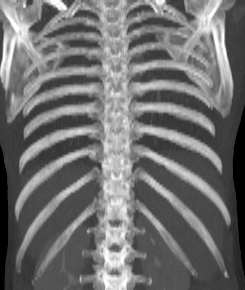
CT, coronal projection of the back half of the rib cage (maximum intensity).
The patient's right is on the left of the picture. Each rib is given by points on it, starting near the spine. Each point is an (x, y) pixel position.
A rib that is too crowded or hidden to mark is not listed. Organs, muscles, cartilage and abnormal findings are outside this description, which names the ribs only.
Right rib 2: (62, 13)
Left rib 2: (140, 3) (162, 4) (183, 16)
Right rib 3: (83, 20) (63, 23) (43, 32)
Left rib 3: (142, 15) (163, 16)
Right rib 4: (85, 35) (64, 38)
Left rib 4: (143, 29) (163, 30)
Right rib 5: (86, 51) (67, 53)
Left rib 5: (144, 46)
Right rib 6: (87, 70) (66, 71)
Left rib 6: (145, 66) (166, 64)
Right rib 7: (87, 88) (66, 89) (45, 96)
Left rib 7: (145, 87) (166, 84) (187, 89)
Right rib 8: (87, 108) (66, 109) (45, 118)
Left rib 8: (145, 107) (166, 107) (187, 113)
Right rib 9: (87, 130) (66, 134) (45, 142)
Left rib 9: (145, 129) (166, 134) (187, 142)
Right rib 10: (87, 151) (66, 159) (46, 172)
Left rib 10: (145, 152) (166, 163) (187, 175)
Right rib 11: (87, 178) (66, 192) (44, 214)
Left rib 11: (146, 177) (166, 193) (186, 214)
Right rib 12: (86, 212) (64, 236) (43, 266)
Left rib 12: (145, 211) (165, 233) (184, 259)